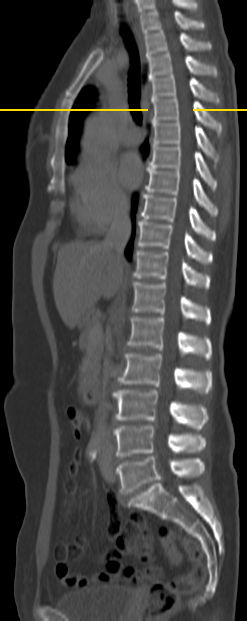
Sagittal CT along the spine; the yellow line, broken over the vertebra, marks the level of the next picture.
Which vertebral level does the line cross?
The line runs through the body of T5.
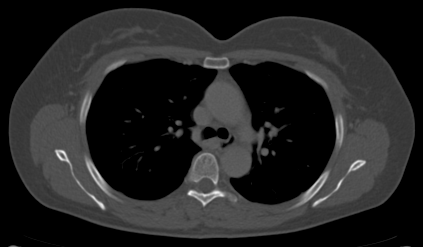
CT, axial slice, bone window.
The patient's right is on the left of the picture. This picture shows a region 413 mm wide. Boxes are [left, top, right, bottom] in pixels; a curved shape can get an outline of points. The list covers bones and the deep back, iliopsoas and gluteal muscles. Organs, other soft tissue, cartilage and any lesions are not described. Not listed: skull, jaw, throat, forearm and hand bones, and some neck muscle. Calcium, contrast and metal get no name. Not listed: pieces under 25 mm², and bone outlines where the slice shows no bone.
[{"structure": "T5 vertebra", "location": "[190, 153, 218, 185] and [187, 189, 236, 205]"}, {"structure": "sternum", "location": "[203, 57, 229, 68]"}, {"structure": "left scapula", "location": "[313, 159, 365, 205]"}, {"structure": "right scapula", "location": "outline 55,149 65,151 76,178 88,192 103,203 105,209 102,209 80,187 72,176 69,165 57,157"}, {"structure": "left deep back muscles", "location": "[208, 200, 243, 222]"}, {"structure": "right deep back muscles", "location": "[167, 198, 199, 222]"}, {"structure": "right ribs", "location": "[105, 61, 124, 72] and [80, 95, 90, 123] and [87, 158, 119, 200]"}, {"structure": "left ribs", "location": "[307, 72, 327, 88] and [336, 115, 343, 148] and outline 325,172 327,172 326,179 323,185 316,190 316,193 301,205 288,209 298,203 302,195"}]